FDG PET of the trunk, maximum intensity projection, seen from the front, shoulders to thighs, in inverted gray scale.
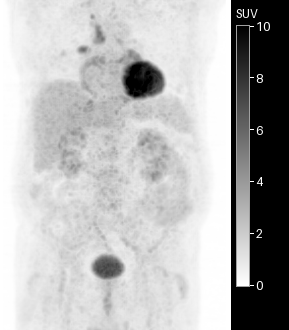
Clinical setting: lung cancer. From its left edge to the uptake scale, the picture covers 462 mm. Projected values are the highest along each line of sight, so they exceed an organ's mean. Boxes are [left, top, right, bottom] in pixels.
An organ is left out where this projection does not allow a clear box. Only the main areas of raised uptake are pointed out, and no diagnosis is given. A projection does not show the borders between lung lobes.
[{"structure": "heart", "location": "[78, 52, 166, 105]", "uptake": "peak above the display maximum of SUV 10"}, {"structure": "liver", "location": "[31, 79, 134, 177]", "uptake": "around SUV 2.5 as projected"}, {"structure": "spleen", "location": "[139, 91, 192, 138]", "uptake": "around SUV 1.8 as projected"}, {"structure": "right kidney", "location": "[49, 119, 90, 180]", "uptake": "SUV up to 4.4 here"}, {"structure": "left kidney", "location": "[133, 125, 173, 186]", "uptake": "SUV up to 4.7 here"}, {"structure": "bladder", "location": "[90, 253, 125, 282]", "uptake": "SUV up to 7.4 here"}]
There is a focus of increased uptake in the right lung field, in or next to the lower lobe of the right lung (SUV up to 5.7 here), at [76, 45, 88, 54]. A focus of increased uptake lies in the chest, right of the midline, at [92, 23, 106, 45]; SUV up to 5.5 here. There is a focus of increased uptake in the chest, left of the midline (SUV up to 4.8 here), at [123, 49, 141, 59]. Focal uptake in the chest, right of the midline, at [98, 55, 106, 64]: SUV up to 4.3 here. There is a focus of increased uptake in the chest, right of the midline (SUV up to 4.0 here), at [90, 14, 95, 20]. A focus of increased uptake lies in the chest, near the midline, at [115, 38, 123, 45]; SUV up to 3.4 here.